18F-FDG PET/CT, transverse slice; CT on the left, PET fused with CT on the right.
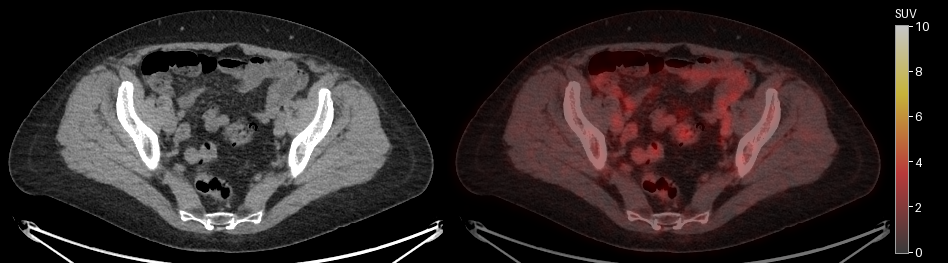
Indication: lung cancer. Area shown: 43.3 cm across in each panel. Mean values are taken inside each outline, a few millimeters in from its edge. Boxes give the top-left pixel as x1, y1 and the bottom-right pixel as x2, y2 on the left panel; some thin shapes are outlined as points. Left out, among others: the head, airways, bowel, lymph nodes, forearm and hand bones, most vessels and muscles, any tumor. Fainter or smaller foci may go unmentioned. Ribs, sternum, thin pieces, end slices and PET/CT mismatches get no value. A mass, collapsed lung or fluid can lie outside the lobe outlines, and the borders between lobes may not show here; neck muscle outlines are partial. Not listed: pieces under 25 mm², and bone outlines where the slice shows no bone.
Pelvic level.
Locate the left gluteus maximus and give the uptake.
Outline 365,163 376,165 369,178 322,195 276,224 264,223 267,212 306,184; SUVmean about 0.8.
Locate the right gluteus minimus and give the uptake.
Outline 106,77 114,86 115,114 133,148 127,147 111,131 100,110 100,88; SUVmean about 0.8.
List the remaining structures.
Left gluteus minimus: outline 342,89 353,92 348,120 336,138 316,152 317,144 334,121 335,96; SUVmean about 0.8
Left gluteus medius: x1=309 y1=92 x2=384 y2=175; SUVmean about 0.9
Right iliopsoas: x1=121 y1=69 x2=170 y2=129; SUVmean about 1.0
Left external iliac vein: x1=274 y1=120 x2=284 y2=137
Sacrum: x1=180 y1=211 x2=261 y2=229; SUVmean about 1.0
Left ilium: x1=288 y1=89 x2=332 y2=177; SUVmean about 1.6
Left iliopsoas: x1=280 y1=75 x2=331 y2=133; SUVmean about 1.0
Right ilium: x1=116 y1=81 x2=159 y2=169; SUVmean about 1.4
Right gluteus medius: outline 86,79 93,79 96,83 95,112 99,121 141,165 141,171 104,154 68,146 63,141 61,128 65,114 76,88; SUVmean about 0.9
Right gluteus maximus: outline 66,147 103,158 141,179 170,203 179,221 170,223 125,191 74,169 64,157; SUVmean about 0.8
Right iliac vein: x1=164 y1=117 x2=175 y2=133